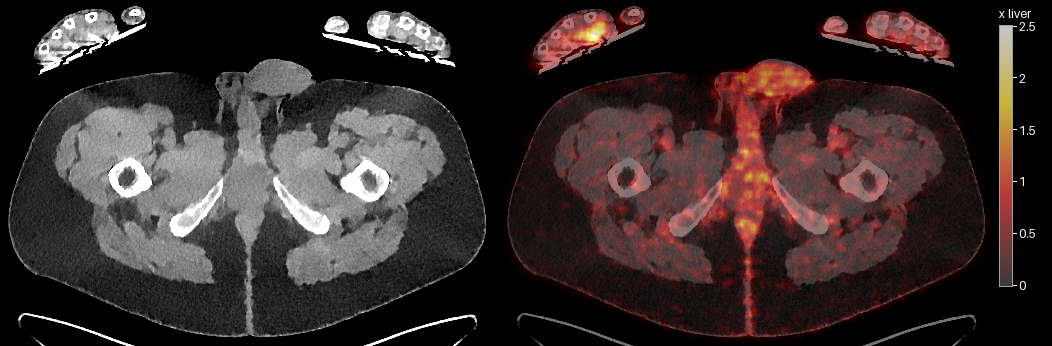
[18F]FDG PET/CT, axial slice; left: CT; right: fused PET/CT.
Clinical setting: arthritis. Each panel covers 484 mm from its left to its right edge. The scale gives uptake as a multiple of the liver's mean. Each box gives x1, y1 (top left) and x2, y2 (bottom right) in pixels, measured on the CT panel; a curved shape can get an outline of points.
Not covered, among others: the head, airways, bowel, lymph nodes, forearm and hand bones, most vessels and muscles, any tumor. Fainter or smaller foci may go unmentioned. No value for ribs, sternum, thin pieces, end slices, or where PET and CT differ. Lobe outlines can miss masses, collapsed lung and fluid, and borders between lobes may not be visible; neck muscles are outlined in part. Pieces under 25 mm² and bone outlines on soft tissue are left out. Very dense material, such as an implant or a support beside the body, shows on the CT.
The slice passes through the pelvis.
The left gluteus maximus is at x1=291 y1=220 x2=401 y2=282, mean uptake 0.2 times the liver's. Right gluteus maximus x1=97 y1=218 x2=209 y2=279: mean uptake 0.2 times the liver's. Left inferior pubic (ischiopubic) ramus and ischium, outline 274,177 301,206 327,217 330,225 327,233 317,235 306,230 291,215 275,190, mean uptake 0.4 times the liver's. Right inferior pubic (ischiopubic) ramus and ischium, outline 219,180 222,180 221,192 198,224 184,236 174,235 169,227 172,217 198,205, mean uptake 0.4 times the liver's. Left femur x1=341 y1=159 x2=390 y2=202: mean uptake 0.3 times the liver's. Right femur x1=108 y1=157 x2=150 y2=196: mean uptake 0.3 times the liver's.
There is a focus of increased uptake in or next to an arm or hand (peak above 2.5 times the liver's mean, the top of the scale), at x1=92 y1=30 x2=101 y2=39.